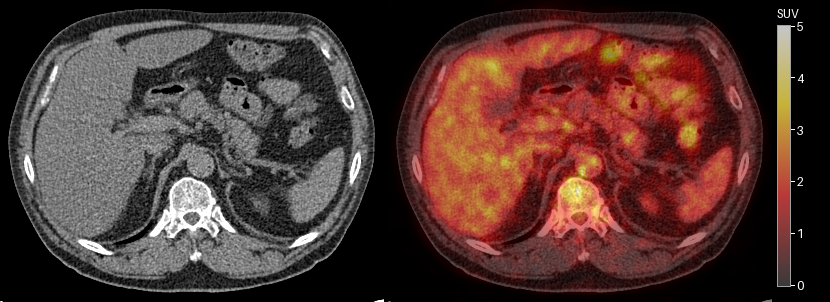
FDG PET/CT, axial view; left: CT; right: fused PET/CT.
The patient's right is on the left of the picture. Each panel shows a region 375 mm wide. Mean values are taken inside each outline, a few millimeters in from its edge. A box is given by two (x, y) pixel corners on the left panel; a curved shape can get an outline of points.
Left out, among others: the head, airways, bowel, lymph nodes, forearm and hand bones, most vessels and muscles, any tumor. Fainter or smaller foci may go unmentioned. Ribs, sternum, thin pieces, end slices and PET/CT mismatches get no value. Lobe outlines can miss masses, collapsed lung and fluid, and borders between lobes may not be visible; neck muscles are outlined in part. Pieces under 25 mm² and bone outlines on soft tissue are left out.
The slice passes through the abdomen.
Left adrenal gland: (231, 170)-(242, 176). The right adrenal gland is at (143, 153)-(161, 181). Left kidney: (252, 194)-(267, 212). The liver is at (34, 30)-(211, 236), SUVmean 2.3. Pancreas, outline (191, 91) (201, 91) (209, 107) (247, 123) (251, 132) (259, 137) (256, 155) (251, 158) (238, 153) (231, 136) (199, 113) (190, 118) (180, 115) (178, 102), SUVmean 1.9. The spleen is at (289, 148)-(344, 221), SUVmean 1.9. The stomach is at (157, 77)-(197, 101), SUVmean 1.1. Aorta (186, 151)-(214, 176): SUVmean 2.6. Inferior vena cava (146, 139)-(170, 153): SUVmean 2.4. The portal and splenic vein is at (126, 116)-(177, 132) and (235, 151)-(284, 169), SUVmean 2.3. Left deep back muscles (200, 236)-(276, 273): SUVmean 0.7. The right deep back muscles are at (112, 236)-(188, 272), SUVmean 0.6. Vertebra (166, 177)-(217, 236): SUVmean 2.9. The right ribs are at (25, 154)-(33, 181) and (149, 210)-(170, 235) and (78, 239)-(111, 253). The left ribs are at (340, 87)-(353, 107) and (351, 151)-(359, 182) and (212, 207)-(234, 232) and (291, 231)-(318, 246).